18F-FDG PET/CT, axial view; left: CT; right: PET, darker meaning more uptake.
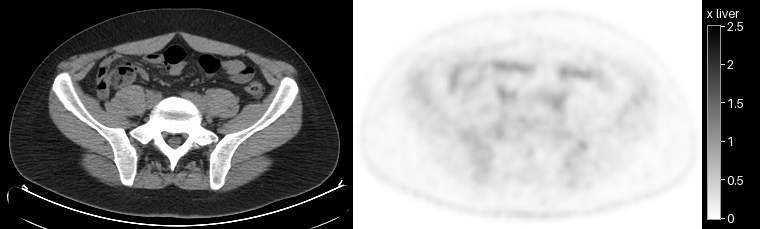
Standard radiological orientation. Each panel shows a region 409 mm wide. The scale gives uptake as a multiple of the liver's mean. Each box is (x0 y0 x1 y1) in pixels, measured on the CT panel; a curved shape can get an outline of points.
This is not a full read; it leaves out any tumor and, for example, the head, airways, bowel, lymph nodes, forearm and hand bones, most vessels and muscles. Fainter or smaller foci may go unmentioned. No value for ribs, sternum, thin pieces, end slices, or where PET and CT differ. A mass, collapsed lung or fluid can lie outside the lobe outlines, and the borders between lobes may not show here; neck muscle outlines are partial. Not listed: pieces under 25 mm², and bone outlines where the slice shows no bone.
Pelvic level.
[{"structure": "left iliac artery", "location": "(205 88 213 95)"}, {"structure": "right iliac artery", "location": "(147 90 154 97)"}, {"structure": "left iliac vein", "location": "(182 92 206 111)"}, {"structure": "right iliac vein", "location": "(147 95 157 107)"}, {"structure": "left deep back muscles", "location": "(177 157 205 188)", "uptake": "mean uptake 0.2 times the liver's"}, {"structure": "right deep back muscles", "location": "(137 154 168 187)", "uptake": "mean uptake 0.3 times the liver's"}, {"structure": "left gluteus maximus", "location": "(230 159 268 184)", "uptake": "mean uptake 0.2 times the liver's"}, {"structure": "right gluteus maximus", "location": "(81 155 114 180)", "uptake": "mean uptake 0.2 times the liver's"}, {"structure": "left gluteus medius", "location": "outline 295,103 299,105 299,125 291,137 258,156 240,162 235,160 235,155 243,144 277,122", "uptake": "mean uptake 0.2 times the liver's"}, {"structure": "right gluteus medius", "location": "outline 52,100 102,138 109,145 111,156 96,153 65,135 50,115 49,102", "uptake": "mean uptake 0.3 times the liver's"}, {"structure": "left iliopsoas", "location": "(205 90 273 131)", "uptake": "mean uptake 0.2 times the liver's"}, {"structure": "right iliopsoas", "location": "(78 86 145 126)", "uptake": "mean uptake 0.3 times the liver's"}, {"structure": "left ilium", "location": "outline 285,78 292,80 297,88 292,102 273,121 252,133 236,147 223,184 217,189 212,188 210,159 215,148 227,135 245,130 259,121 273,103", "uptake": "mean uptake 0.5 times the liver's"}, {"structure": "right ilium", "location": "outline 63,73 68,74 76,96 96,121 103,126 123,130 136,157 135,174 130,185 121,180 109,141 67,109 55,92 55,79", "uptake": "mean uptake 0.5 times the liver's"}, {"structure": "sacrum", "location": "outline 155,116 171,120 197,119 199,125 213,133 217,140 206,144 194,142 172,167 169,157 153,138 143,143 130,133", "uptake": "mean uptake 0.5 times the liver's"}, {"structure": "vertebra", "location": "(160 98 195 112)"}]